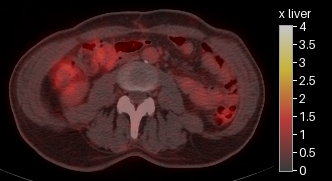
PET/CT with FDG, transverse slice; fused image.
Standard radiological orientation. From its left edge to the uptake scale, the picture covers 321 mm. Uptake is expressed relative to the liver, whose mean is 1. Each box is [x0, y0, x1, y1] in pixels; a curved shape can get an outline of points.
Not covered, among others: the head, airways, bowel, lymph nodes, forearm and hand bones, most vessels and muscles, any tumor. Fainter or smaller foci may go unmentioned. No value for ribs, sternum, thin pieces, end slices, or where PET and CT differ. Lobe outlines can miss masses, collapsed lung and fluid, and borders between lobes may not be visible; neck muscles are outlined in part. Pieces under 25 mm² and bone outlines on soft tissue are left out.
Abdomen.
The right kidney is at [65, 83, 87, 101]. Aorta at [142, 47, 157, 61]. Left paraspinal muscles [142, 115, 183, 151]: about 0.3 x liver. The right paraspinal muscles are at [88, 114, 128, 150], about 0.3 x liver. The left psoas muscle is at [160, 74, 182, 109], about 0.3 x liver. The right psoas muscle is at [88, 73, 114, 106], about 0.3 x liver. Vertebrae (parts of two levels): [117, 96, 128, 112] and [146, 98, 154, 114] and [123, 102, 148, 137].